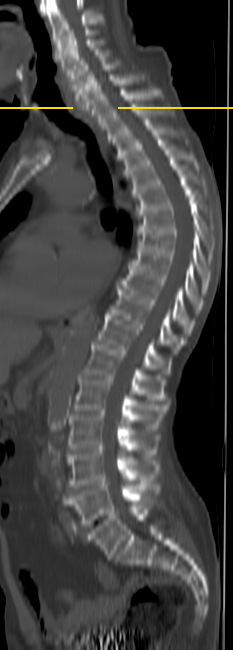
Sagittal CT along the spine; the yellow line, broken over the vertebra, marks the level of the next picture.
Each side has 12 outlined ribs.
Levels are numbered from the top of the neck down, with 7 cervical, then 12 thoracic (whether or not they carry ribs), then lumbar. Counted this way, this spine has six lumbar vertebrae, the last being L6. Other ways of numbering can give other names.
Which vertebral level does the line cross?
Level: T1.
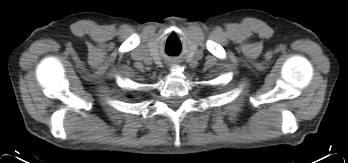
Transverse CT slice, soft-tissue window.
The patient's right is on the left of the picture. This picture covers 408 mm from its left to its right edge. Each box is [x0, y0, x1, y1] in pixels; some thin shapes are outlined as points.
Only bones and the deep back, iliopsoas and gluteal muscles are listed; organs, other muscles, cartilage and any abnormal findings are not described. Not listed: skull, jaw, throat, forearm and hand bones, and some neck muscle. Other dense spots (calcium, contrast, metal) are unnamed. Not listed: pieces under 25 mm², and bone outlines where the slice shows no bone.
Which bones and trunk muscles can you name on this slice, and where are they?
Part of C7: [167, 71, 183, 80]. T1 vertebra: [161, 79, 187, 96] and [167, 108, 185, 122]. The part of T2 is at [143, 102, 170, 118] and [181, 99, 205, 111] and [175, 123, 179, 145]. The left clavicle is at [207, 41, 225, 58]. Right clavicle: [120, 35, 138, 52]. Left humerus: [280, 55, 313, 91]. The right humerus is at [35, 57, 66, 89]. The left scapula is at [252, 79, 300, 104] and [282, 110, 297, 132]. Right scapula: outline 66,81 69,90 89,102 90,106 66,111 62,119 64,137 61,137 52,133 51,117 62,103 46,95 43,89 54,89. Left deep back muscles: [182, 113, 206, 139]. Right deep back muscles at [146, 116, 171, 138]. Right ribs at [117, 77, 158, 89] and [110, 100, 151, 114]. The left ribs are at [201, 71, 231, 85] and [206, 91, 237, 106].